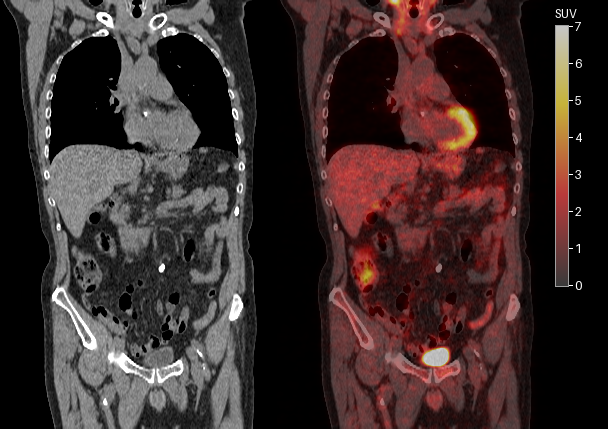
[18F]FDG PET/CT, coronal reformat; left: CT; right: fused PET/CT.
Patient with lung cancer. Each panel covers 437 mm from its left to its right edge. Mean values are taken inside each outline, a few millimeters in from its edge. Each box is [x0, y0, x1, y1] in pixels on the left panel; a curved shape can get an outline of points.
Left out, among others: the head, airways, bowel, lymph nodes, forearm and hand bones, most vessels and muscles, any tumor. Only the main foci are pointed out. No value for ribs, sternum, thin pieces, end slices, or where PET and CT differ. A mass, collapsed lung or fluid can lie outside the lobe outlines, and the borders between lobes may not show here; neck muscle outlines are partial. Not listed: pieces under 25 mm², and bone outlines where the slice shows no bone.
The plane lies in the middle of the trunk.
| Structure | Location | Uptake |
|---|---|---|
| urinary bladder | [144, 347, 172, 368] | peak above SUV 7, the top of the scale |
| liver | [49, 144, 141, 237] and [156, 154, 163, 156] | SUVmean 1.9 |
| left lower lobe | [194, 99, 237, 154] | SUVmean 0.2 |
| right lower lobe | [49, 112, 130, 158] and [135, 142, 141, 149] | SUVmean 0.2 |
| right middle lobe | [51, 94, 121, 128] | SUVmean 0.3 |
| left upper lobe | [158, 34, 228, 119] | SUVmean 0.3 |
| right upper lobe | [53, 36, 119, 98] | SUVmean 0.3 |
| pancreas | [171, 185, 184, 198] and [118, 204, 128, 222] | SUVmean 1.5 |
| stomach | [152, 152, 188, 179] | SUVmean 2.3 |
| left thyroid lobe | [136, 19, 143, 35] | - |
| right thyroid lobe | [128, 19, 135, 35] | - |
| myocardium | outline 173,111 190,112 200,129 198,140 188,149 182,149 181,151 166,149 156,141 166,142 167,144 183,144 190,140 192,127 183,117 170,115 | SUVmean 4.8 |
| left atrium | [144, 116, 166, 138] | SUVmean 1.6 |
| right atrium | [124, 111, 146, 140] | SUVmean 1.1 |
| left ventricle | [157, 116, 191, 143] | SUVmean 2.1 |
| aorta | [134, 58, 156, 89] | SUVmean 1.1 |
| left external iliac or femoral artery | [191, 339, 203, 357] | - |
| left femoral artery | [203, 362, 208, 379] | - |
| right external iliac artery | [114, 335, 118, 340] | - |
| left external iliac or femoral vein | [185, 345, 202, 381] | SUVmean 0.9 |
| right external iliac vein | [117, 337, 124, 349] | - |
| inferior vena cava | [123, 150, 137, 162] and [118, 178, 125, 183] and [128, 137, 135, 141] | - |
| portal and splenic vein | [166, 187, 170, 194] | - |
| pulmonary artery | [144, 75, 171, 98] | SUVmean 1.4 |
| right gluteus medius | [53, 317, 64, 353] | SUVmean 0.8 |
| right gluteus minimus | [59, 307, 76, 349] | SUVmean 0.9 |
| left iliopsoas | [204, 305, 228, 362] | SUVmean 0.9 |
| right iliopsoas | outline 72,302 78,303 88,315 103,324 113,339 113,347 100,349 95,335 86,325 and [82, 369, 103, 385] | SUVmean 0.9 |
| left pubic bone | [156, 360, 182, 383] | SUVmean 2.0 |
| left ilium | [228, 294, 241, 319] | SUVmean 1.2 |
| right ilium | outline 57,285 64,288 67,299 93,335 95,349 89,349 82,344 82,337 77,331 70,313 66,308 54,301 53,292 | SUVmean 1.3 |
| right pubic bone | outline 111,350 115,354 123,352 131,362 140,367 153,369 152,383 148,383 144,377 137,374 125,372 114,362 109,362 107,354 | SUVmean 1.5 |
| left clavicle | [149, 13, 166, 31] | SUVmean 1.3 |
| right clavicle | [96, 13, 112, 27] | SUVmean 0.7 |
| right ribs | [92, 30, 107, 35] and [71, 41, 80, 48] and [56, 56, 62, 63] and [49, 75, 55, 81] and [47, 92, 52, 98] and [46, 109, 50, 117] and [46, 127, 50, 138] and [44, 144, 48, 156] and [44, 170, 48, 177] and [48, 197, 53, 205] and [56, 223, 59, 229] | - |
| left ribs | [165, 28, 177, 35] and [194, 36, 201, 40] and [211, 49, 218, 57] and [223, 67, 228, 76] and [227, 90, 233, 98] and [232, 109, 237, 119] and [235, 133, 240, 143] and [239, 161, 243, 169] and [237, 184, 241, 192] and [235, 206, 238, 214] | - |
An area of increased uptake lies in the lower neck, near the midline, covering [111, 0, 147, 35]; peak above SUV 7, the top of the scale. Focal uptake in the lower neck, left of the midline, at [152, 0, 158, 6]: peak SUV 3.4 in this picture.
There is also increased uptake at [86, 268, 94, 282] (peak SUV 5.0 in this picture), outside the named organs.